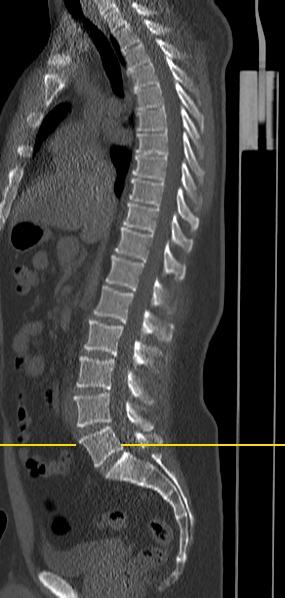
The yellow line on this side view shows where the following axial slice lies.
The line crosses the L5 vertebral body.
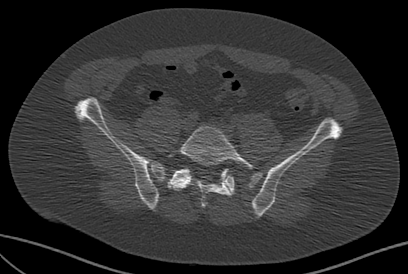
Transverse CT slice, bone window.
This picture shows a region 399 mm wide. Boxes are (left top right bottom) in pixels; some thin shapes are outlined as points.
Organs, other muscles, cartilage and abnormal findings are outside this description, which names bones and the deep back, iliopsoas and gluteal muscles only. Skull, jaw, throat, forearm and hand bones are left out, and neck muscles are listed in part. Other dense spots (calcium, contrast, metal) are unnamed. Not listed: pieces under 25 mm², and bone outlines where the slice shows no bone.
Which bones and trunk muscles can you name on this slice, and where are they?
| Structure | Location |
|---|---|
| L5 | (180 125 251 167) and (198 182 230 200) and (177 184 186 187) |
| left iliac bone | outline 329,116 342,127 339,137 324,140 284,170 277,181 273,203 259,218 255,218 252,199 260,192 269,167 279,164 307,144 321,121 |
| right iliac bone | outline 87,96 97,99 111,132 130,150 148,159 148,174 159,193 156,211 149,209 138,195 134,170 126,156 96,124 88,118 80,120 75,115 75,105 |
| sacrum | (149 161 166 181) and (171 170 190 183) and (247 171 262 187) |
| left paraspinal muscles | (209 198 248 223) |
| right paraspinal muscles | (161 190 197 221) |
| left gluteus maximus | (278 199 310 215) |
| right gluteus maximus | (98 181 134 209) |
| left gluteus medius | (278 141 334 197) |
| right gluteus medius | (80 122 131 183) |
| left iliopsoas muscle | (235 113 314 163) |
| right iliopsoas muscle | (103 105 180 154) |